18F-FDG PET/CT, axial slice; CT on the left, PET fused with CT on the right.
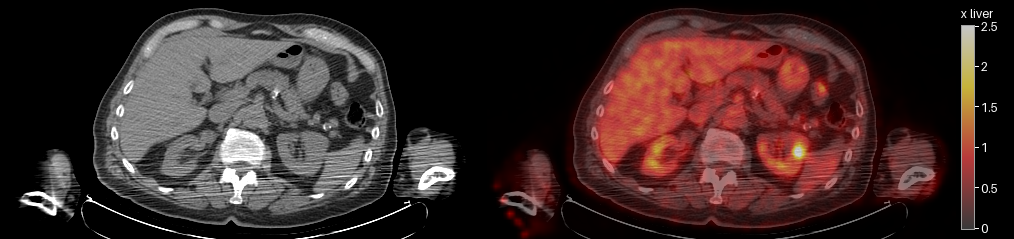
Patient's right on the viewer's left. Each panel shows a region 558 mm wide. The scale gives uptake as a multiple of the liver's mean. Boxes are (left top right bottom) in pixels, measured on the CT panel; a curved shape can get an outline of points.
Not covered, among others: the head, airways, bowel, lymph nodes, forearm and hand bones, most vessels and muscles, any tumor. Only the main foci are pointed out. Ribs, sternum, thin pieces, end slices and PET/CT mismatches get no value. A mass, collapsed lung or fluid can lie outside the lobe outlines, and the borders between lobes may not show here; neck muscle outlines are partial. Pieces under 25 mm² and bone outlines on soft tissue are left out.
Abdominal level.
The left kidney is at (276 131 328 174), mean uptake 1.3 times the liver's. Right kidney (162 135 202 176): mean uptake 1.2 times the liver's. Liver (120 33 293 161): mean uptake on this slice 1.0 times the whole liver's mean. The pancreas is at outline 263,70 278,71 288,77 289,87 296,92 306,117 289,116 279,89 268,89 260,84 248,87 248,76, mean uptake 0.6 times the liver's. Spleen (314 138 363 190): mean uptake 0.7 times the liver's. Stomach, (271 43 329 101), mean uptake 0.9 times the liver's. Aorta, (240 104 266 128), mean uptake 0.8 times the liver's. Inferior vena cava, (208 102 234 123), mean uptake 0.8 times the liver's. Portal and splenic vein: (224 86 248 100) and (275 104 287 116). The left deep back muscles are at (245 181 301 212), mean uptake 0.4 times the liver's. Right deep back muscles (178 180 230 206): mean uptake 0.4 times the liver's. The right psoas is at (213 154 218 164). The left humerus is at (419 166 453 189), mean uptake 0.1 times the liver's. Right humerus: (20 191 58 214). Vertebrae (parts of two levels) at (223 130 262 161) and (220 168 233 182) and (249 171 257 184) and (227 173 251 203). Right ribs: (124 81 132 93) and (116 105 123 116) and (111 127 116 139) and (123 159 133 171) and (159 188 171 191). The left ribs are at (376 101 382 116) and (372 127 378 137) and (365 150 371 161) and (345 178 356 188) and (311 194 323 197).
Increased uptake in or close to the left kidney lies at (314 146 322 157); peak above 2.5 times the liver's mean, the top of the scale.